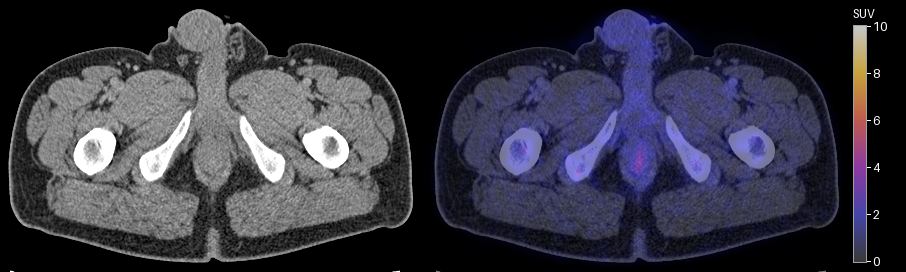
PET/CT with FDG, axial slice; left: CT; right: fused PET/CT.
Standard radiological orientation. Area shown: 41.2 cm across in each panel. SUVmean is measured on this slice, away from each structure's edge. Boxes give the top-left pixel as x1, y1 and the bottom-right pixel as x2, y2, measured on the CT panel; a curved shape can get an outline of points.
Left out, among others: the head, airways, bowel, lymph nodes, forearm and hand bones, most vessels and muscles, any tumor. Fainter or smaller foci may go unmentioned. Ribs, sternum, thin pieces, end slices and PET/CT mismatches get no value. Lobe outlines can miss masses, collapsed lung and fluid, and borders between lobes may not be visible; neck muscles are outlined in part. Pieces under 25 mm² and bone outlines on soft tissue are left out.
The slice passes through the pelvis.
| Structure | Location | Uptake |
|---|---|---|
| left gluteus maximus | x1=230 y1=179 x2=373 y2=235 | mean SUV 0.5 |
| right gluteus maximus | x1=55 y1=181 x2=192 y2=235 | mean SUV 0.6 |
| right iliopsoas muscle | x1=96 y1=114 x2=106 y2=121 | - |
| left ischiopubic ramus and ischium | outline 240,116 245,118 261,144 282,156 283,172 279,180 269,180 258,166 241,133 | mean SUV 1.9 |
| right ischiopubic ramus and ischium | outline 189,110 188,127 172,150 162,175 147,180 141,172 141,156 165,144 | mean SUV 1.9 |
| left femur | x1=303 y1=126 x2=348 y2=168 | mean SUV 1.5 |
| right femur | x1=74 y1=128 x2=115 y2=174 | mean SUV 1.6 |